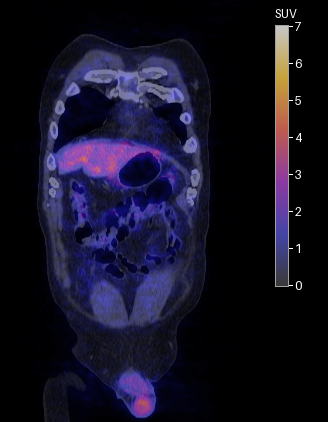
[18F]FDG PET/CT, coronal slice; PET fused with CT.
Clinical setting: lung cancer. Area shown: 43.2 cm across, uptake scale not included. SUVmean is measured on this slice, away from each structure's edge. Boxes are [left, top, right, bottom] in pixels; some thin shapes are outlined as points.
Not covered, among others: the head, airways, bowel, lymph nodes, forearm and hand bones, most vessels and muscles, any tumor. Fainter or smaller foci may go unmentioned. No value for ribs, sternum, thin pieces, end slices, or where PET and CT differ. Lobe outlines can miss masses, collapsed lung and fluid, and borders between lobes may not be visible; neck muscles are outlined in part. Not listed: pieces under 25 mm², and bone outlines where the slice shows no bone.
The plane lies in the front part of the trunk.
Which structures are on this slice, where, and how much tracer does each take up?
Liver [58, 143, 145, 177]: SUVmean 2.6. The right middle lobe is at [54, 96, 111, 151], SUVmean 0.3. The left upper lobe is at [155, 103, 185, 143]. The right upper lobe is at [77, 90, 105, 98]. The stomach is at [108, 152, 160, 188], SUVmean 0.8. Sternum: [116, 71, 139, 102]. Right ribs at [83, 71, 95, 80] and [65, 83, 78, 95] and [55, 101, 62, 113] and [51, 122, 57, 138] and [47, 154, 53, 170]. Left ribs: [157, 69, 166, 76] and [167, 88, 182, 102] and [180, 113, 189, 123] and [185, 137, 195, 151].
Focal uptake in the region below the hip bones, left of the midline, at [140, 401, 143, 402]: peak SUV 4.0 in this picture.